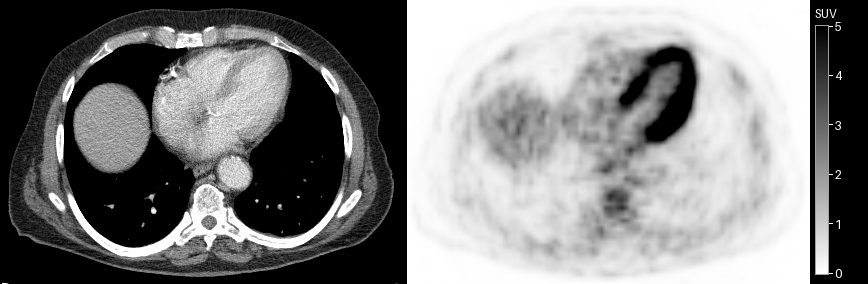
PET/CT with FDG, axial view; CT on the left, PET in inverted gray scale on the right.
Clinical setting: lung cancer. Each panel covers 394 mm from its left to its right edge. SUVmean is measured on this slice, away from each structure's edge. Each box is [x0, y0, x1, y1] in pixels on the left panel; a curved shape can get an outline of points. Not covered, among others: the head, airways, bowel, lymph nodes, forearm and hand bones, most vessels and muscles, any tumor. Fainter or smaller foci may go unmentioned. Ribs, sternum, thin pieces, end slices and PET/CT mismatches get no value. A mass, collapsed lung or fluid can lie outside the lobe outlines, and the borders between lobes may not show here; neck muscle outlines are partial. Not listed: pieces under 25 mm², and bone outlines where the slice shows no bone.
Lower chest and upper abdomen.
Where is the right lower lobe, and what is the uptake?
At [64, 108, 194, 246]; SUVmean 0.7, well below the liver.
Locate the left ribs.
At [271, 37, 298, 53] and [322, 68, 338, 93] and [342, 116, 351, 157] and outline 339,194 340,201 331,218 312,237 295,246 270,246 250,240 228,219 231,211 244,226 258,235 294,239 320,224.
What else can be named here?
Right ribs: [90, 44, 110, 63] and [62, 78, 73, 101] and [58, 125, 63, 163] and outline 70,196 94,231 125,248 157,244 181,223 186,213 190,222 172,244 163,249 144,255 116,254 88,234 74,214 68,200
Right atrium: [151, 81, 194, 146]; SUVmean 1.7, below the liver
Right ventricle: [175, 47, 249, 103]; SUVmean 1.8, similar to the liver
Left ventricle: [204, 54, 280, 137]; SUVmean 3.4, above the liver
Left upper lobe: [284, 54, 334, 124]; SUVmean 0.6, well below the liver
Liver: [74, 84, 147, 169]; SUVmean 2.1
Right deep back muscles: [168, 239, 204, 258]; SUVmean 1.3
Sternum: [175, 34, 202, 47]
Left lower lobe: [235, 102, 343, 237] and [292, 64, 304, 80]; SUVmean 0.7, well below the liver
Aorta: [218, 158, 250, 189]; SUVmean 1.6, below the liver
Right scapula: [50, 194, 63, 208]
Right middle lobe: [67, 45, 184, 110]; SUVmean 0.3, well below the liver
Vertebrae (parts of two levels): [176, 185, 243, 244] and [204, 236, 215, 246]; SUVmean 3.1
Left scapula: [339, 191, 360, 215]
Left atrium: [188, 116, 238, 158]; SUVmean 2.1, similar to the liver
Left deep back muscles: [215, 238, 252, 255]; SUVmean 1.0
Myocardium: outline 261,47 274,48 283,56 289,73 286,97 277,117 261,135 252,140 241,140 242,134 255,127 273,103 281,80 279,62 269,53 259,53 244,64 223,98 206,106 204,99 231,65 248,51; above SUV 5, the top of the scale